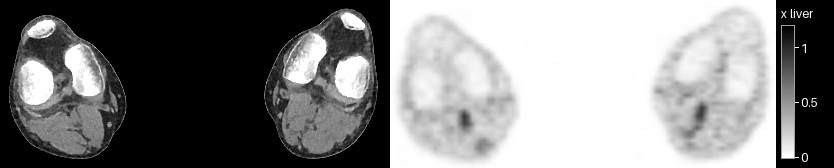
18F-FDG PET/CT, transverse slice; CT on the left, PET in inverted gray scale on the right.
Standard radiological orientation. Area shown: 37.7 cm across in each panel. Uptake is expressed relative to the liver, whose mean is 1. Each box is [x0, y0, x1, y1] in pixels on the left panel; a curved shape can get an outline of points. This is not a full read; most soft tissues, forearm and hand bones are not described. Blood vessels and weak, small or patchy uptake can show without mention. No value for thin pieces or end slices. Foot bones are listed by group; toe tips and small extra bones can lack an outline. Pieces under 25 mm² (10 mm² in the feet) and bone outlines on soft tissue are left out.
At or near the knees.
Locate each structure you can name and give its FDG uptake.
Structures:
- Left femur: [284, 34, 325, 83] and [335, 55, 368, 99]; mean uptake 0.1 times the liver's
- Right femur: [65, 44, 102, 96] and [20, 60, 53, 106]; mean uptake 0.1 times the liver's
- Left patella: [343, 14, 363, 28]
- Right patella: [28, 20, 54, 36]; mean uptake 0.1 times the liver's